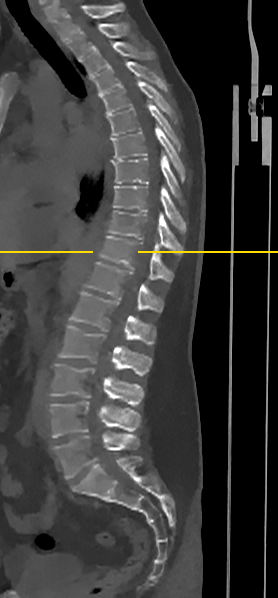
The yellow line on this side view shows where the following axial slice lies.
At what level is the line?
The line runs through the body of T11.
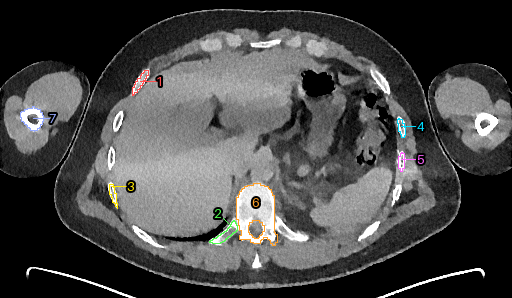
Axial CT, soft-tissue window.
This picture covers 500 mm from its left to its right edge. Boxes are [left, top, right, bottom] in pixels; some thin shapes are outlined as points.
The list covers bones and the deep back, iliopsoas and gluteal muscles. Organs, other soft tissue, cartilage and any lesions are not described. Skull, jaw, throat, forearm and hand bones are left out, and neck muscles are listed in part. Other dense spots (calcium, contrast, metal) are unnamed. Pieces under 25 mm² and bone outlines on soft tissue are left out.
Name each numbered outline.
1: right 6th rib
2: right 11th rib
3: right 9th rib
4: left 7th rib
5: left 8th rib
6: T11 vertebra
7: right humerus
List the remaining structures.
Part of T10: [252, 257, 260, 268]
Left 6th rib: [371, 70, 390, 95]
Left 9th rib: [392, 186, 400, 205]
Left 10th rib: [358, 223, 377, 240]
Left 11th rib: [276, 218, 306, 240]
Right 7th rib: [114, 112, 122, 131]
Right 8th rib: [107, 147, 114, 169]
Right 10th rib: [135, 227, 163, 248]
Sternum: [255, 41, 275, 47]
Left humerus: [474, 112, 498, 136]
Left deep back muscles: [261, 243, 331, 266]
Right deep back muscles: [188, 244, 251, 268]